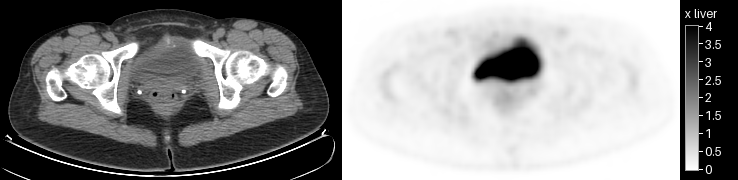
[18F]FDG PET/CT, axial slice; CT on the left, PET in inverted gray scale on the right.
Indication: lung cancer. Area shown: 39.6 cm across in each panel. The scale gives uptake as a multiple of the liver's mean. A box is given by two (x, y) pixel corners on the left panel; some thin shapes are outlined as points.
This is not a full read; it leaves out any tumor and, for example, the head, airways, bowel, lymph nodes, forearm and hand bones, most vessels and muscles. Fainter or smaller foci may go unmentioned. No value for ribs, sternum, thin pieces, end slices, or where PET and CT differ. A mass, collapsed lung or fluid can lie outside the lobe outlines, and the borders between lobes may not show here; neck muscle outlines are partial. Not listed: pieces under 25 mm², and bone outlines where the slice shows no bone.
The slice passes through the pelvis.
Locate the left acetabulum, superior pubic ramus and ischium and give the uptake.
Outline (193, 41) (228, 52) (220, 72) (224, 78) (230, 77) (241, 84) (239, 100) (234, 107) (218, 106) (220, 90) (214, 64) (209, 57) (194, 51); mean uptake 0.4 times the liver's.
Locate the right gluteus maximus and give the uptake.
At (41, 103)-(152, 145); mean uptake 0.3 times the liver's.
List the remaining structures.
Right acetabulum, superior pubic ramus and ischium: outline (133, 43) (137, 44) (136, 52) (120, 66) (116, 85) (116, 103) (120, 111) (117, 113) (103, 108) (93, 91) (110, 81) (114, 74) (103, 53); mean uptake 0.5 times the liver's
Left gluteus maximus: outline (288, 94) (294, 95) (298, 102) (289, 114) (192, 145) (186, 145) (182, 140) (183, 133) (191, 127) (218, 120) (255, 102); mean uptake 0.2 times the liver's
Right iliopsoas: (80, 34)-(103, 48); mean uptake 0.3 times the liver's
Right femur: (46, 54)-(109, 100); mean uptake 0.3 times the liver's
Left femur: (226, 51)-(267, 84) and (268, 67)-(286, 96); mean uptake 0.3 times the liver's
Right femoral artery: (104, 33)-(112, 39)
Left femoral vein: (212, 32)-(219, 40)
Left iliopsoas: (227, 29)-(250, 48); mean uptake 0.2 times the liver's
Left femoral artery: (217, 28)-(224, 36)
Right gluteus medius: (37, 67)-(44, 82)
Urinary bladder: (132, 38)-(200, 80); peak over 4 x liver, where the scale ends
Right femoral vein: (110, 36)-(117, 43)